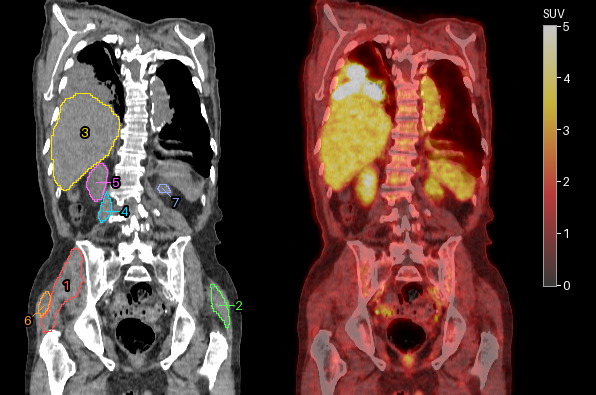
PET/CT with FDG, coronal view; left: CT; right: fused PET/CT.
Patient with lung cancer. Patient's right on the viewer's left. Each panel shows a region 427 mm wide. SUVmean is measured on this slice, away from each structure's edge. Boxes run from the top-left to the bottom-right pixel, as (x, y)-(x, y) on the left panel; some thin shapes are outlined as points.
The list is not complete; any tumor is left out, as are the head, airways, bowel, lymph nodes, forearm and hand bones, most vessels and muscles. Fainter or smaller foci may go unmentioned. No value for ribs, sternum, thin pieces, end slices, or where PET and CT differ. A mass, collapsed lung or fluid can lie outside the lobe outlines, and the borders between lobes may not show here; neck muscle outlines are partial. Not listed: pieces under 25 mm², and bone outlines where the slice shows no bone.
The plane lies in the back part of the trunk.
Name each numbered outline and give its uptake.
1: right gluteus medius, mean SUV 1.2
2: left gluteus maximus, mean SUV 1.1
3: liver, mean SUV 3.6
4: right psoas muscle, mean SUV 1.0
5: right kidney, mean SUV 4.0
6: right gluteus maximus, mean SUV 1.1
7: left kidney
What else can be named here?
Right adrenal: (109, 147)-(113, 157)
Lower lobe of the left lung: (156, 60)-(212, 176); mean SUV 1.0
Lower lobe of the right lung: outline (94, 42) (105, 42) (113, 51) (114, 60) (118, 65) (118, 82) (121, 84) (123, 105) (121, 120) (119, 114) (115, 113) (111, 106) (112, 98) (116, 97) (113, 90) (114, 81) (110, 78) (100, 78) (96, 67) (85, 60) (76, 59) (79, 51); mean SUV 1.2
Spleen: (159, 162)-(202, 201); mean SUV 3.2
Aorta: (149, 75)-(168, 131); mean SUV 3.2
Left paraspinal muscles: (143, 218)-(171, 238) and (140, 35)-(156, 52); mean SUV 1.2
Right paraspinal muscles: (117, 28)-(133, 50) and (107, 232)-(125, 245); mean SUV 1.3
Left gluteus medius: (185, 248)-(206, 308) and (213, 320)-(220, 329); mean SUV 1.3
Right gluteus minimus: (81, 295)-(83, 301)
Left psoas muscle: (144, 181)-(157, 201)
Left iliac bone, acetabulum and ischium: outline (178, 237) (190, 237) (182, 253) (181, 304) (193, 321) (194, 329) (184, 350) (176, 356) (168, 368) (164, 369) (160, 362) (171, 354) (173, 325) (178, 306) (177, 300) (172, 297) (169, 289) (172, 269) (167, 251); mean SUV 1.4
Right iliac bone, acetabulum and ischium: (75, 241)-(113, 369); mean SUV 1.3
Sacrum: (103, 253)-(132, 289) and (139, 253)-(169, 289) and (125, 267)-(149, 280); mean SUV 1.3
Left femur: (199, 332)-(226, 389); mean SUV 0.5
Right femur: (39, 330)-(74, 394); mean SUV 0.7
Left scapula: outline (175, 28) (177, 28) (183, 37) (190, 40) (196, 39) (202, 33) (203, 38) (193, 47) (193, 53) (201, 68) (202, 80) (190, 47) (180, 38)
Right scapula: outline (53, 5) (56, 5) (58, 7) (65, 24) (72, 32) (81, 32) (82, 30) (86, 29) (87, 25) (92, 25) (93, 27) (92, 29) (88, 29) (85, 32) (76, 32) (72, 35) (69, 43) (65, 47) (56, 65) (52, 77) (52, 90) (50, 99) (45, 99) (45, 93) (51, 83) (52, 75) (59, 54) (68, 39) (67, 30) (63, 25) (60, 24) (56, 17) (53, 11); mean SUV 0.9
Vertebrae (parts of 14 levels): (136, 37)-(138, 41) and (119, 39)-(122, 45) and (131, 46)-(140, 53) and (137, 51)-(155, 66) and (121, 53)-(133, 60) and outline (142, 65) (144, 67) (141, 77) (143, 82) (140, 85) (136, 85) (135, 83) (133, 85) (125, 85) (123, 83) (126, 76) (126, 70) (128, 70) (132, 82) (138, 83) (140, 80) (140, 70) and (125, 86)-(146, 101) and (125, 102)-(146, 117) and (121, 119)-(146, 134) and (121, 135)-(145, 152) and (116, 153)-(143, 169) and (111, 170)-(141, 189) and (111, 191)-(139, 204) and (138, 205)-(147, 217) and (109, 209)-(125, 222) and (153, 209)-(158, 215) and (125, 216)-(138, 234) and (141, 225)-(143, 229) and (122, 226)-(123, 231) and (133, 233)-(138, 243) and (123, 244)-(129, 247) and (142, 244)-(146, 247) and (123, 244)-(146, 254); mean SUV 2.3
Right ribs: (104, 35)-(116, 41) and (73, 42)-(83, 53) and (115, 49)-(120, 57) and (64, 60)-(72, 69) and (120, 65)-(124, 74) and (59, 77)-(65, 92) and (51, 109)-(57, 124) and (43, 140)-(48, 153) and (48, 163)-(51, 175) and (56, 188)-(59, 197)
Left ribs: outline (158, 51) (168, 51) (169, 53) (174, 54) (178, 58) (180, 58) (181, 56) (183, 56) (184, 58) (188, 58) (191, 61) (193, 67) (188, 66) (187, 64) (184, 64) (177, 57) (170, 57) (169, 59) (157, 59) (156, 54) and (147, 65)-(155, 73) and (192, 77)-(201, 92) and (201, 105)-(207, 122) and (210, 140)-(216, 153) and (210, 167)-(213, 182) and (202, 197)-(204, 204)
There is a focus of increased uptake in the chest, right of the midline, next to the liver and the lower lobe of the right lung (peak above the display maximum of SUV 5), at (62, 65)-(94, 99). There is a focus of increased uptake in the lower chest or upper abdomen, right of the midline (peak above the display maximum of SUV 5), at (94, 84)-(110, 97).